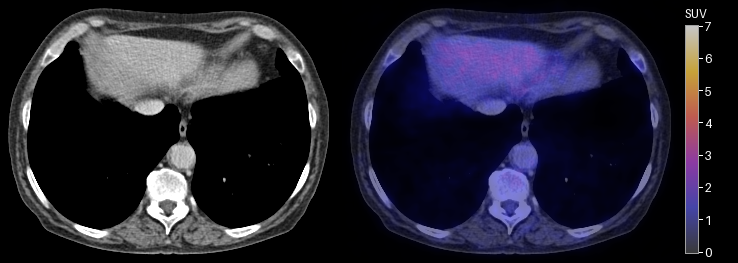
FDG PET/CT, transverse slice; CT on the left, PET fused with CT on the right.
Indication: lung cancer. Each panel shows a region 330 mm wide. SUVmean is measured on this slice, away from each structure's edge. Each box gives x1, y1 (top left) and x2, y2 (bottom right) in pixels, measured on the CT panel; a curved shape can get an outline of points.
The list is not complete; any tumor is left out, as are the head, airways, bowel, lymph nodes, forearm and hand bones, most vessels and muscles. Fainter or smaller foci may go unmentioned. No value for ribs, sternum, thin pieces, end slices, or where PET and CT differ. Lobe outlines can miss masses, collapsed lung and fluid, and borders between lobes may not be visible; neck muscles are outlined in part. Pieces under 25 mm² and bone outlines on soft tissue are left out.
Level of the lung bases and upper abdomen.
The liver is at x1=88 y1=35 x2=207 y2=104, SUVmean 1.9. Left lower lobe x1=188 y1=75 x2=310 y2=226: SUVmean 0.3. Right lower lobe, x1=28 y1=47 x2=179 y2=227, SUVmean 0.3. The left upper lobe is at x1=277 y1=50 x2=298 y2=75. The myocardium is at x1=220 y1=61 x2=259 y2=92. The right ventricle is at x1=205 y1=65 x2=222 y2=78. The aorta is at x1=169 y1=142 x2=194 y2=167, SUVmean 1.2. The inferior vena cava is at x1=135 y1=99 x2=164 y2=115, SUVmean 1.1. The left deep back muscles are at x1=174 y1=221 x2=221 y2=243, SUVmean 0.8. Right deep back muscles x1=118 y1=219 x2=162 y2=243: SUVmean 0.6. Vertebrae (parts of two levels) x1=147 y1=169 x2=186 y2=212 and outline 149,210 166,218 176,213 188,211 185,217 179,218 166,232 164,224 159,222 157,218 152,217 147,212: SUVmean 1.5. Right ribs at x1=43 y1=50 x2=50 y2=61 and x1=23 y1=99 x2=30 y2=127 and x1=26 y1=167 x2=44 y2=201 and x1=74 y1=224 x2=105 y2=237. Left ribs at x1=289 y1=55 x2=304 y2=70 and x1=308 y1=102 x2=314 y2=126 and x1=292 y1=162 x2=308 y2=195 and x1=226 y1=224 x2=259 y2=237.